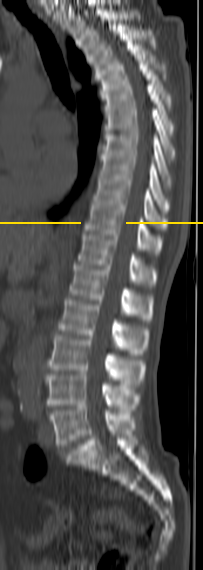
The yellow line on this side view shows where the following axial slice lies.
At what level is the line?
The line runs through the body of T11.
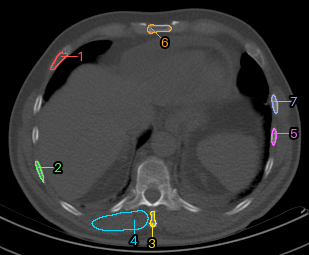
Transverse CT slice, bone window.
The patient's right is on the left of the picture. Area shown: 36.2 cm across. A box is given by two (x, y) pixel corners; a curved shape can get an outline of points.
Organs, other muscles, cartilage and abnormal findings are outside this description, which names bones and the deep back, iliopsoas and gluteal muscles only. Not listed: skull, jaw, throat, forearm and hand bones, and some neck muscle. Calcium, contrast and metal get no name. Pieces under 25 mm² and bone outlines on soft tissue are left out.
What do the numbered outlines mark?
1: right 6th rib
2: right 9th rib
3: T10 vertebra
4: right deep back muscles
5: left 8th rib
6: sternum
7: left 7th rib
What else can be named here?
T11 vertebra: (125, 158)-(179, 210)
Left 6th rib: (251, 50)-(263, 66)
Left 9th rib: (265, 158)-(273, 175)
Left 10th rib: (226, 199)-(251, 214)
Left 11th rib: (172, 189)-(200, 212)
Right 7th rib: (34, 95)-(41, 113)
Right 8th rib: (32, 127)-(37, 143)
Right 10th rib: (60, 201)-(81, 215)
Right 11th rib: (110, 189)-(134, 211)
Left deep back muscles: (158, 210)-(212, 232)